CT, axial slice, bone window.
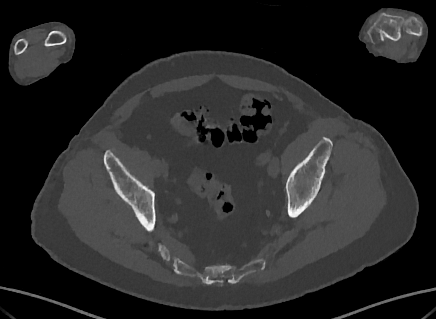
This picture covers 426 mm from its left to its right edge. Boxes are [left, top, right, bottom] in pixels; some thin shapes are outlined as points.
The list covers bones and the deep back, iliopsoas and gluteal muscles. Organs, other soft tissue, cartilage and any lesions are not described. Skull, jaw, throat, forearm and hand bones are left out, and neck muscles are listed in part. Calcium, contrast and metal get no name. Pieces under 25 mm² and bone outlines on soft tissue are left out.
The slice passes through the pelvis.
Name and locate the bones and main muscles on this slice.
| Structure | Location |
|---|---|
| left iliac bone | [285, 137, 332, 218] |
| right iliac bone | [103, 148, 155, 232] and [158, 243, 169, 259] |
| sacrum | [173, 259, 264, 284] |
| left gluteus maximus | outline 375,208 368,227 351,241 276,279 269,279 264,274 267,266 309,232 331,225 346,215 |
| right gluteus maximus | outline 74,221 113,235 162,263 176,275 176,281 160,281 106,256 84,241 75,230 |
| left gluteus medius | [304, 145, 380, 225] |
| right gluteus medius | [63, 160, 140, 239] |
| left gluteus minimus | outline 340,141 347,145 342,173 327,200 315,208 315,201 331,171 335,146 |
| right gluteus minimus | outline 89,152 99,157 109,184 131,209 131,216 110,204 95,187 86,159 |
| left iliopsoas muscle | outline 318,118 334,121 337,130 318,137 297,162 283,170 280,160 286,146 |
| right iliopsoas muscle | [100, 134, 154, 182] |